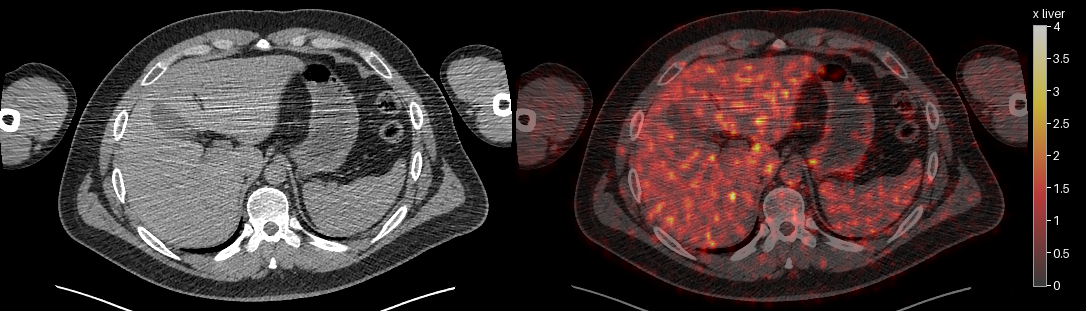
FDG PET/CT, axial slice; CT on the left, PET fused with CT on the right.
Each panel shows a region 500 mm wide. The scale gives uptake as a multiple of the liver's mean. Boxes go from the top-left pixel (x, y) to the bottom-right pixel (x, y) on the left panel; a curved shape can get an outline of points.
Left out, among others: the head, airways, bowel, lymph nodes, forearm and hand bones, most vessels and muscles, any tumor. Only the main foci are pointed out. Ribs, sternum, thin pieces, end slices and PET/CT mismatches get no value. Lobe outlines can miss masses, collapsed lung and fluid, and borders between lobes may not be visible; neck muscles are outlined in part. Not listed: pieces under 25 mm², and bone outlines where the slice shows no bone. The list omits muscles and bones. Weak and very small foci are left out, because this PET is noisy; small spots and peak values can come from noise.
Lower chest and upper abdomen.
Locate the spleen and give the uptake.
At (302, 162) to (404, 235); mean uptake 0.8 times the liver's.
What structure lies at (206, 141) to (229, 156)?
Portal and splenic vein.
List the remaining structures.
Stomach: (287, 64) to (360, 178); mean uptake 0.3 times the liver's; within 1 cm of its outline or inside it: peak uptake 2.9 times the liver's mean
Inferior vena cava: (238, 164) to (251, 175)
Liver: (120, 56) to (307, 246); here 1.0 times the whole liver's mean
Gallbladder: (155, 107) to (188, 135); mean uptake 0.5 times the liver's
Right lower lobe: outline (239, 220) (241, 222) (240, 230) (229, 246) (215, 252) (187, 252) (186, 250) (194, 250) (195, 248) (215, 247) (219, 243) (225, 242) (235, 232)
Left lower lobe: (315, 231) to (344, 239)
Aorta: (264, 164) to (286, 184); mean uptake 0.6 times the liver's